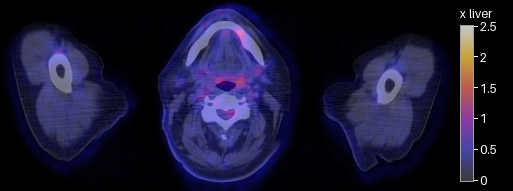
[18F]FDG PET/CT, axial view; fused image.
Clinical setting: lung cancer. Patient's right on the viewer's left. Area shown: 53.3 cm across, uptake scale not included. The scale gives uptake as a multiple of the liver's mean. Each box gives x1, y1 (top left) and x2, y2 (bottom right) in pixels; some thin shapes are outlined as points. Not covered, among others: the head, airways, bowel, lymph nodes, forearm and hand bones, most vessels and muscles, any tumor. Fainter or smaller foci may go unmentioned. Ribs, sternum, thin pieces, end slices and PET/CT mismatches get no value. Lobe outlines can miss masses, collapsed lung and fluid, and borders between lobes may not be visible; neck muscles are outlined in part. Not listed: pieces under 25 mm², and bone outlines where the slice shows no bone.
Level of the upper cervical spine.
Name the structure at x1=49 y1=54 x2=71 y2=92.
Right humerus, mean uptake 0.2 times the liver's.
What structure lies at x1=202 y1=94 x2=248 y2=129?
Cervical vertebra, mean uptake 0.5 times the liver's.
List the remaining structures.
Left humerus: x1=377 y1=70 x2=401 y2=104; mean uptake 0.2 times the liver's